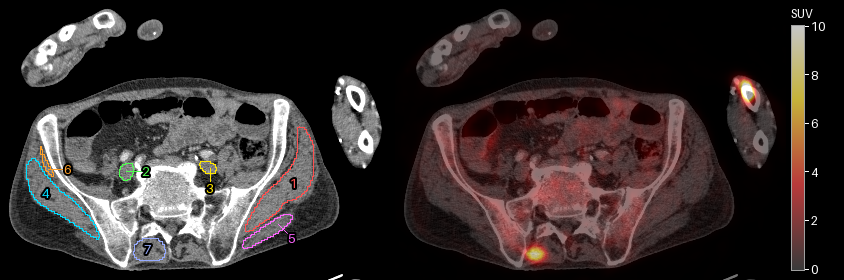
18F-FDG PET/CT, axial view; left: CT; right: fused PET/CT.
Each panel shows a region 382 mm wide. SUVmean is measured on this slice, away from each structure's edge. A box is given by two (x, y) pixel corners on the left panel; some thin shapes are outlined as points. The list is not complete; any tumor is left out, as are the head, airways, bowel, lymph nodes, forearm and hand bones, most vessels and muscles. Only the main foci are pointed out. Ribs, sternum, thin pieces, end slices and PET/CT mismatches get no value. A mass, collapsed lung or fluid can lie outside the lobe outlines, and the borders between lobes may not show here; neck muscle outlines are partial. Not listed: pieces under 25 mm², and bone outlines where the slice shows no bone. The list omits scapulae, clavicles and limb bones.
The slice passes through the pelvis.
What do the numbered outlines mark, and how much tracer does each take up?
1: left gluteus medius, SUVmean 0.6
2: right iliac vein
3: left iliac vein
4: right gluteus medius, SUVmean 0.5
5: left gluteus maximus, SUVmean 0.4
6: right gluteus minimus
7: right deep back muscles, no mean, as the focus overlaps it
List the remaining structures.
Left iliac artery: (199, 149)-(213, 159)
Right iliac artery: (120, 151)-(132, 160)
Left deep back muscles: (176, 240)-(205, 260); SUVmean 0.6
Right gluteus maximus: (74, 232)-(98, 250)
Left gluteus minimus: (280, 147)-(292, 170)
Left iliopsoas: (216, 144)-(273, 186); SUVmean 0.8
Right psoas: (102, 155)-(118, 176); SUVmean 0.7
Right iliacus: (73, 178)-(109, 196)
Left hip bone: outline (276, 100) (289, 104) (286, 148) (281, 163) (250, 206) (239, 227) (229, 260) (214, 265) (208, 248) (210, 229) (230, 203) (231, 189) (253, 186) (270, 168) (274, 154); SUVmean 1.2
Right hip bone: outline (48, 114) (56, 118) (59, 160) (68, 179) (85, 194) (109, 201) (110, 213) (130, 235) (130, 253) (124, 267) (105, 250) (105, 241) (90, 209) (59, 179) (49, 163) (37, 131) (37, 124); SUVmean 1.5
Sacrum: (111, 166)-(229, 237) and (142, 221)-(170, 242); SUVmean 1.6
A focus of increased uptake lies in the right deep back muscles, at (130, 246)-(150, 261); peak SUV 9.5 in this picture.
There is also increased uptake at (343, 79)-(360, 102) (peak above SUV 10, the top of the scale), outside the named organs.